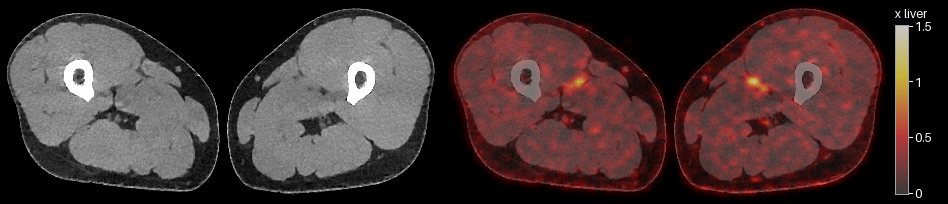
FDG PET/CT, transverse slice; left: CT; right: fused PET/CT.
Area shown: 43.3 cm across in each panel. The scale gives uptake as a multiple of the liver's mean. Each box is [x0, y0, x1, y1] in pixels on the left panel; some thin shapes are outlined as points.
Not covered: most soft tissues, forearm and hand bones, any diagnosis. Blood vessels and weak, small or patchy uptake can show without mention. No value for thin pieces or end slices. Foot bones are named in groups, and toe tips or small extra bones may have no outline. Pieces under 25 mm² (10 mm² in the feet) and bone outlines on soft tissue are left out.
The slice passes through the thighs.
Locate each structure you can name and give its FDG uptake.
| Structure | Location | Uptake |
|---|---|---|
| left femur | [348, 61, 376, 103] | mean uptake 0.1 times the liver's |
| right femur | [64, 58, 93, 100] | mean uptake 0.1 times the liver's |
A focus of increased uptake lies in the left thigh, at [301, 78, 311, 85]; peak uptake 1.4 times the liver's mean. A blood vessel, other physiologic uptake, inflammation or a lesion can look like this.